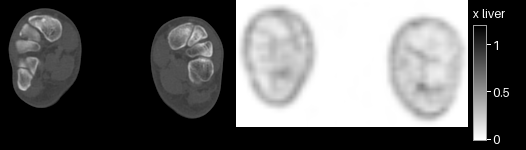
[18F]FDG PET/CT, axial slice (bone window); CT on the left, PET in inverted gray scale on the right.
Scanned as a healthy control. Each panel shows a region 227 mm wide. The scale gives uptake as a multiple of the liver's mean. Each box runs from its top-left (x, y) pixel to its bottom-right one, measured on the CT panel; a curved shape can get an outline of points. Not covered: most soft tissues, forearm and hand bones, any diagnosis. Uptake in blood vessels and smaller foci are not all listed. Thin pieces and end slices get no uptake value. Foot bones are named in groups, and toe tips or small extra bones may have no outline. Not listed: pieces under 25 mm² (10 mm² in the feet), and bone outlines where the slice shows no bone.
Ankle or foot level.
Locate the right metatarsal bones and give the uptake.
At (17, 57) to (34, 90); mean uptake 0.2 times the liver's.
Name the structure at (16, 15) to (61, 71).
Right tarsal bones, mean uptake 0.2 times the liver's.
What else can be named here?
Left tarsal bones: (167, 22) to (213, 83); mean uptake 0.1 times the liver's